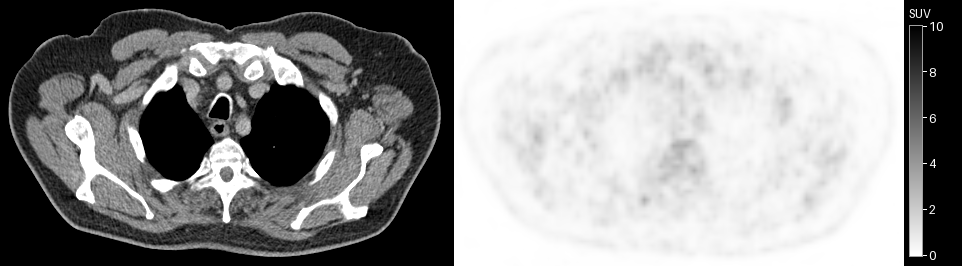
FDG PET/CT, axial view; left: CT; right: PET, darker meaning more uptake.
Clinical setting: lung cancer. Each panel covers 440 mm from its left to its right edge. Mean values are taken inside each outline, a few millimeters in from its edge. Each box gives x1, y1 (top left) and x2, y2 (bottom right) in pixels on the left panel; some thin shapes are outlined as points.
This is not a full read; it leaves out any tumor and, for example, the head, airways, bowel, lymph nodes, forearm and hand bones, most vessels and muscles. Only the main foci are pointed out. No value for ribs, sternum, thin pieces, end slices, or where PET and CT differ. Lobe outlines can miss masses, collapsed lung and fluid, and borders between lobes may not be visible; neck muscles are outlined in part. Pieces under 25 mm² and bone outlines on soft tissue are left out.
The slice passes through the chest.
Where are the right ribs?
Outline 172,66 175,66 174,85 166,90 161,88 156,91 144,105 145,94 and x1=130 y1=129 x2=144 y2=161 and x1=190 y1=159 x2=209 y2=180 and x1=151 y1=180 x2=178 y2=190.
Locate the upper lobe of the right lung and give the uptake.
At x1=141 y1=88 x2=212 y2=179; mean SUV 0.5.
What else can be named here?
Vertebrae (parts of two levels): x1=210 y1=139 x2=244 y2=161 and outline 213,164 241,164 239,172 258,184 240,187 233,193 227,204 228,221 223,221 222,197 215,187 191,189 197,181 210,175; mean SUV 1.9
Left scapula: outline 369,143 377,143 382,150 366,162 362,177 349,195 352,205 366,207 365,213 348,218 337,204 324,204 312,209 300,226 294,227 292,223 303,208 336,196 357,177 361,168 361,148; mean SUV 1.1
Right clavicle: x1=187 y1=57 x2=205 y2=75
Upper lobe of the left lung: x1=242 y1=86 x2=328 y2=184; mean SUV 0.5
Left ribs: x1=272 y1=49 x2=303 y2=85 and x1=319 y1=96 x2=337 y2=124 and x1=310 y1=152 x2=332 y2=184 and x1=243 y1=160 x2=257 y2=176
Sternum: x1=196 y1=43 x2=259 y2=63
Right paraspinal muscles: x1=184 y1=188 x2=221 y2=215; mean SUV 1.2
Left clavicle: x1=244 y1=60 x2=264 y2=79; mean SUV 2.2
Right scapula: outline 76,116 84,117 90,124 97,161 136,192 145,203 149,217 144,204 136,196 133,198 123,186 102,174 95,175 90,181 93,202 77,196 83,178 79,160 81,150 65,131 66,125; mean SUV 1.3
Left paraspinal muscles: x1=233 y1=189 x2=264 y2=218; mean SUV 0.7